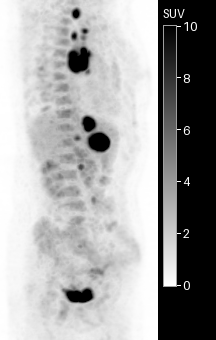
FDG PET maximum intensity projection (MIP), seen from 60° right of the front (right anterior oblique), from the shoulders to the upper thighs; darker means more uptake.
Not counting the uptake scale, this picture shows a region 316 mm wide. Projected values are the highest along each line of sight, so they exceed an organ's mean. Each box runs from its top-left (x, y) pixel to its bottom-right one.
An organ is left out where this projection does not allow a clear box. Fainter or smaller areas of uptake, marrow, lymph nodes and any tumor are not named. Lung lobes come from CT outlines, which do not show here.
Left kidney (68, 140) to (100, 193): SUV up to 7.2 here. Right kidney (35, 150) to (76, 207): SUV up to 6.3 here. The bladder is at (61, 284) to (103, 304), peak above the display maximum of SUV 10.
Increased uptake in the chest, near the midline covers (64, 27) to (94, 76) (peak above the display maximum of SUV 10). There is a focus of increased uptake in the lower neck or upper chest, near the midline (peak above the display maximum of SUV 10), at (70, 6) to (82, 19).
Further increased uptake at (89, 267) to (105, 276) and (90, 195) to (96, 204) (highest among them: SUV up to 5.3 here) lies outside the named organs, though on this projection it may overlap them. There is also increased uptake at (80, 115) to (111, 153) and (72, 134) to (81, 141) on this projection (highest among them: peak above the display maximum of SUV 10).